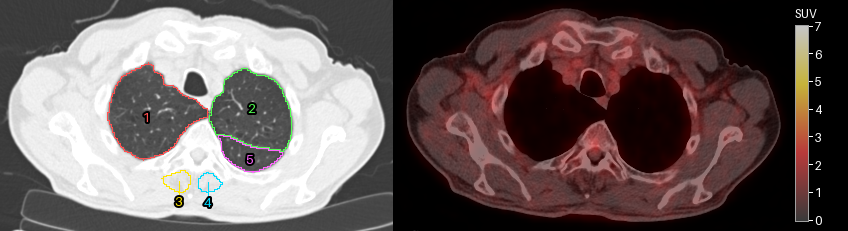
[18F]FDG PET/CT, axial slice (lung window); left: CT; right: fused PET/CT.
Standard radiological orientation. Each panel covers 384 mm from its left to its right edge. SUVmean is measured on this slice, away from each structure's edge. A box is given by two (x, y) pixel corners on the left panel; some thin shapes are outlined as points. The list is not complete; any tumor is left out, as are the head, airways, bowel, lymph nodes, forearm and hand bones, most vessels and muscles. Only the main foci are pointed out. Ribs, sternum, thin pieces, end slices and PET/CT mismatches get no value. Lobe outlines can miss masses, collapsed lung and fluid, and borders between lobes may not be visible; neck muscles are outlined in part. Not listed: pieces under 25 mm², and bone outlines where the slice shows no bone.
Thoracic level.
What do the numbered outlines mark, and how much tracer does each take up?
1: right upper lobe, SUVmean about 0.4
2: left upper lobe, SUVmean about 0.4
3: right deep back muscles, SUVmean about 0.8
4: left deep back muscles, SUVmean about 0.8
5: left lower lobe, SUVmean about 0.4
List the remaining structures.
Left clavicle: (215, 45)-(235, 58)
Right clavicle: (155, 31)-(183, 51); SUVmean about 1.2
Left scapula: outline (332, 126) (341, 128) (345, 137) (326, 147) (306, 179) (305, 186) (313, 196) (297, 203) (296, 188) (291, 184) (263, 208) (268, 194) (284, 180) (302, 177) (308, 171) (318, 154) (324, 131); SUVmean about 1.0
Right scapula: outline (63, 112) (73, 118) (90, 151) (118, 171) (131, 199) (124, 192) (122, 183) (100, 164) (88, 168) (90, 182) (97, 193) (87, 193) (78, 187) (84, 169) (73, 154) (70, 140) (50, 128) (53, 117); SUVmean about 0.8
Sternum: (165, 21)-(239, 45)
Vertebrae (parts of two levels): (184, 121)-(217, 149) and (164, 150)-(193, 174) and outline (209, 153) (225, 170) (227, 175) (225, 180) (221, 180) (210, 167) (195, 169) (195, 167) (201, 166); SUVmean about 1.4
Right ribs: (123, 47)-(145, 69) and (95, 87)-(110, 114) and (101, 132)-(117, 152) and outline (179, 146) (179, 150) (168, 160) (163, 168) (138, 167) (138, 165) (151, 159) (160, 158) (161, 160)
Left ribs: (248, 46)-(271, 74) and (286, 90)-(299, 115) and (289, 135)-(300, 154) and outline (217, 147) (223, 158) (236, 171) (277, 174) (263, 183) (244, 180) (234, 174) (229, 175) (216, 155)